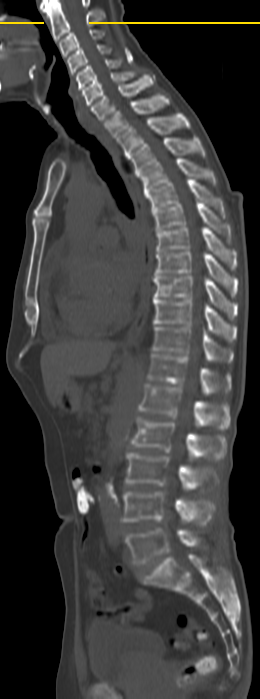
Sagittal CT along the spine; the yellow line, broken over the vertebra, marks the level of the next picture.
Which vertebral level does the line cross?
The slice is at C2.
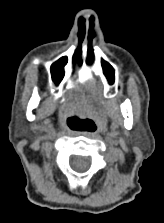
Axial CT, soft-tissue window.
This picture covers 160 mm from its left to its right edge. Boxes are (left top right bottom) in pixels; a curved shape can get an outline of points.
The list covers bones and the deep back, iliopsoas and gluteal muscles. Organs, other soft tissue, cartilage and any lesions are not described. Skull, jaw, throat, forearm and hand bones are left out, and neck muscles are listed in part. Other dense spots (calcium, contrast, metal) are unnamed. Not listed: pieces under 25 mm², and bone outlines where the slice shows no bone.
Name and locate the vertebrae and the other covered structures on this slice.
[{"structure": "C2", "location": "(56 136 104 187)"}]